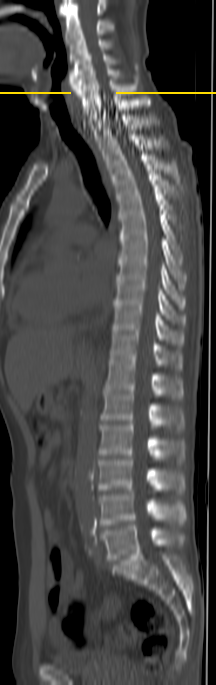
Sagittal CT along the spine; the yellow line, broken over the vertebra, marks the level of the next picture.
Level: C6.
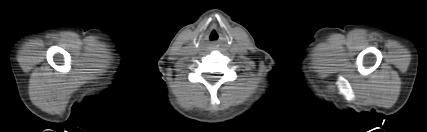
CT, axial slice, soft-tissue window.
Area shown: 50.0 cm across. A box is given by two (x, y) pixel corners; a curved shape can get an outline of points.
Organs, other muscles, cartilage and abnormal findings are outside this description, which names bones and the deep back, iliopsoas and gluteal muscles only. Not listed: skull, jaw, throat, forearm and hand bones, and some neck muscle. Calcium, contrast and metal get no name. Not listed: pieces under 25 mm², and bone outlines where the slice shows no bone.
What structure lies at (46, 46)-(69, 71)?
Right humerus.
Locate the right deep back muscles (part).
At (185, 87)-(206, 105).
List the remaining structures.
C6 vertebra: (189, 55)-(238, 103)
Left humerus: (357, 46)-(382, 74)
Left scapula: (341, 79)-(352, 98)
Part of C5: (211, 53)-(220, 56)
Left deep back muscles (part): (220, 86)-(238, 104)